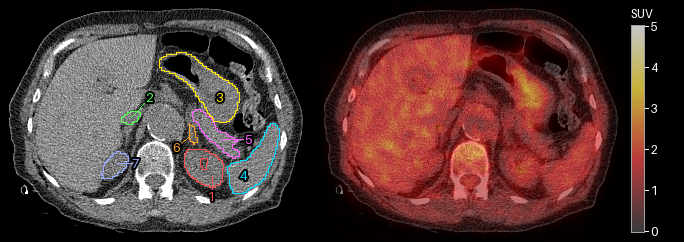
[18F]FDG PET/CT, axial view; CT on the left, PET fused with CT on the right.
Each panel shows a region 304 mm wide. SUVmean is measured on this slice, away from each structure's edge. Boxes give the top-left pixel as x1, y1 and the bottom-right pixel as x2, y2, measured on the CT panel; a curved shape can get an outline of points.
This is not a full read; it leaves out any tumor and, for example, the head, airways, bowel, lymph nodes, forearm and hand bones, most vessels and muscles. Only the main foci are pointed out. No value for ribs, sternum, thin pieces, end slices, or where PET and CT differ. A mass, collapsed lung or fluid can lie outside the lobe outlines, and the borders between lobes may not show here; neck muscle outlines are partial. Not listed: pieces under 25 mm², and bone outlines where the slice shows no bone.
Abdomen.
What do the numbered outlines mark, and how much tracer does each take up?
1: left kidney, SUVmean about 1.5
2: inferior vena cava
3: stomach, SUVmean about 1.9
4: spleen, SUVmean about 1.7
5: pancreas, SUVmean about 1.3
6: left adrenal gland
7: right kidney, SUVmean about 1.7
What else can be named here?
Right adrenal gland: x1=119 y1=125 x2=132 y2=142
Liver: x1=36 y1=34 x2=155 y2=192; SUVmean about 1.9
Aorta: x1=147 y1=105 x2=183 y2=138; SUVmean about 1.4
Portal and splenic vein: x1=98 y1=80 x2=108 y2=91
Left deep back muscles: x1=164 y1=194 x2=225 y2=222; SUVmean about 1.0
Right deep back muscles: x1=87 y1=196 x2=149 y2=219; SUVmean about 1.0
Vertebrae (parts of two levels): x1=136 y1=140 x2=172 y2=199 and x1=161 y1=189 x2=166 y2=196 and x1=143 y1=191 x2=151 y2=196; SUVmean about 2.2
Right ribs: x1=33 y1=89 x2=40 y2=101 and x1=27 y1=119 x2=31 y2=130 and x1=44 y1=171 x2=57 y2=185 and x1=95 y1=198 x2=113 y2=204
Left ribs: x1=275 y1=94 x2=280 y2=107 and x1=281 y1=131 x2=285 y2=148 and x1=244 y1=188 x2=257 y2=198 and x1=196 y1=196 x2=212 y2=202